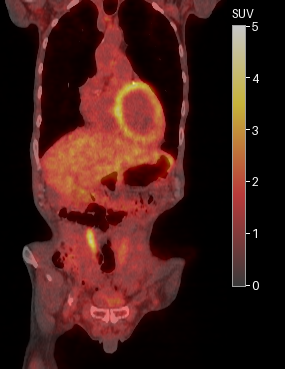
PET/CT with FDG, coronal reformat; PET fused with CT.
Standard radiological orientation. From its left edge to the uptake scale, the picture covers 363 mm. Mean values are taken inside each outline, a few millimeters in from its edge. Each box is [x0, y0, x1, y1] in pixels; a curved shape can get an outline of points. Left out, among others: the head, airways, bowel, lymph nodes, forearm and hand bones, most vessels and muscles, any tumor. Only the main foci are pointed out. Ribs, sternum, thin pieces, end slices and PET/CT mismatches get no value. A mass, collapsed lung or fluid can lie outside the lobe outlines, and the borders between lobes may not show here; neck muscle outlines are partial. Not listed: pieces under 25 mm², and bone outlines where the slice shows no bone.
The plane lies in the front part of the trunk.
Urinary bladder: [107, 298, 122, 306]. Gallbladder [71, 182, 88, 209]: SUVmean 2.2, similar to the liver. Liver, [42, 127, 161, 207], SUVmean 2.2. The left lower lobe is at [160, 142, 176, 156]. Right lower lobe [39, 118, 75, 153]: SUVmean 0.4, well below the liver. The right middle lobe is at [41, 60, 81, 126] and [86, 67, 87, 76], SUVmean 0.3, well below the liver. The left upper lobe is at [130, 9, 181, 143] and [131, 0, 145, 5], SUVmean 0.3, well below the liver. Right upper lobe [45, 0, 96, 70]: SUVmean 0.3, well below the liver. The stomach is at [117, 154, 172, 190], SUVmean 1.3, below the liver. Myocardium outline 134,82 147,84 161,103 161,108 164,112 164,130 161,138 156,143 152,142 160,136 160,116 153,97 145,89 142,87 136,89 129,99 133,123 141,138 132,130 120,110 120,92: SUVmean 2.3, similar to the liver. Right atrium [78, 75, 102, 119]: SUVmean 1.5, below the liver. Left ventricle [130, 88, 159, 141]: SUVmean 1.6, below the liver. Right ventricle, [90, 75, 131, 136], SUVmean 2.0, similar to the liver. Aorta, [95, 30, 121, 76], SUVmean 1.4, below the liver. Left external iliac or femoral artery at [151, 294, 155, 302]. The right external iliac or femoral artery is at [63, 288, 73, 314]. Right external iliac or femoral vein: [71, 298, 75, 306]. Pulmonary artery [113, 54, 131, 78]: SUVmean 1.4, below the liver. The left iliopsoas is at [168, 275, 175, 286]. Right iliopsoas [40, 264, 66, 312]: SUVmean 0.8. Left pubic bone, [110, 305, 128, 321], SUVmean 1.5. Right pubic bone, [90, 305, 108, 321], SUVmean 1.4. Right ilium, [23, 247, 36, 267], SUVmean 0.5. The right humerus is at [26, 0, 33, 1]. Right ribs at [67, 0, 78, 8] and [52, 21, 56, 27] and [43, 39, 47, 48] and [38, 64, 42, 74] and [38, 88, 41, 98] and [37, 116, 40, 126] and [34, 140, 39, 168]. Left ribs at [152, 4, 163, 14] and [170, 22, 175, 31] and [179, 47, 181, 57] and [181, 73, 184, 81] and [181, 103, 183, 115] and [179, 129, 182, 143].